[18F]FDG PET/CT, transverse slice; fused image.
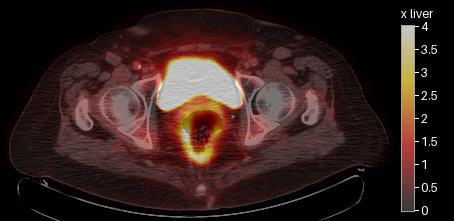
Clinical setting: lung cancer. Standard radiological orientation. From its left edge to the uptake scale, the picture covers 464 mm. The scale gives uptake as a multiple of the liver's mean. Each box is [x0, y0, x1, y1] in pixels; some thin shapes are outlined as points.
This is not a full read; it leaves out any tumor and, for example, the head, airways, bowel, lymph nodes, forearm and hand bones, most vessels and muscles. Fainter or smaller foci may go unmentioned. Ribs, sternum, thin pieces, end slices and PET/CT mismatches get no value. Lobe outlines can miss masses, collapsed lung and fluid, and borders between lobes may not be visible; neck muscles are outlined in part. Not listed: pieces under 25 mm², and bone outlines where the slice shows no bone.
Pelvis.
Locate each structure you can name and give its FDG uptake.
Urinary bladder, [160, 57, 236, 109], peak above 4 times the liver's mean, the top of the scale. Left femoral artery at [250, 59, 257, 65]. The right femoral artery is at [133, 61, 140, 69]. The left external iliac or femoral vein is at [244, 62, 250, 68]. The right femoral vein is at [142, 67, 147, 73]. The left gluteus maximus is at outline 325,117 332,120 339,136 336,144 328,150 235,183 219,183 220,172 229,165 302,134, mean uptake 0.3 times the liver's. Right gluteus maximus, outline 65,128 71,128 94,141 117,147 137,159 172,169 179,175 181,184 175,187 75,159 60,149 60,137, mean uptake 0.3 times the liver's. Right gluteus medius: [67, 94, 76, 115]. Left iliopsoas [262, 59, 283, 79]: mean uptake 0.4 times the liver's. The right iliopsoas is at [112, 65, 132, 80], mean uptake 0.5 times the liver's. Left hip bone around the acetabulum [236, 73, 278, 145]: mean uptake 0.6 times the liver's. Right hip bone around the acetabulum, [118, 75, 160, 149], mean uptake 0.7 times the liver's. Coccyx or lowest sacrum at [196, 184, 205, 194]. Left femur, [256, 82, 296, 122] and [302, 91, 318, 123], mean uptake 0.1 times the liver's. Right femur [98, 86, 139, 125] and [75, 97, 91, 129]: mean uptake 0.3 times the liver's.
On PET there is increased uptake at [156, 56, 243, 136], in or next to the urinary bladder (peak above 4 times the liver's mean, the top of the scale).
There is also increased uptake at [179, 131, 220, 164] (peak above 4 times the liver's mean, the top of the scale).